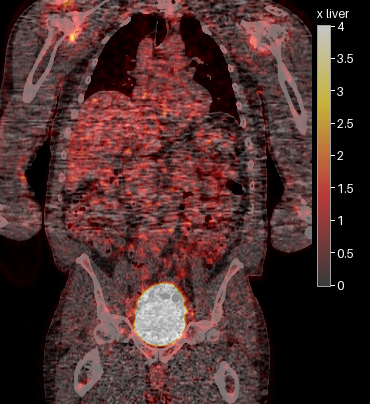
[18F]FDG PET/CT, coronal slice; PET fused with CT.
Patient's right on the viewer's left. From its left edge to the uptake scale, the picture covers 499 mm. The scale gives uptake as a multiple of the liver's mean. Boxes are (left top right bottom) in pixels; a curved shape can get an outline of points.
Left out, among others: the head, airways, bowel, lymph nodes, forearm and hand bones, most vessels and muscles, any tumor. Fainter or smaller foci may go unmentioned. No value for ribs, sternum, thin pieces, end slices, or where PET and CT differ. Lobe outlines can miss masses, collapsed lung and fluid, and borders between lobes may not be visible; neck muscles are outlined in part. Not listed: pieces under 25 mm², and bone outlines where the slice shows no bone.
The plane lies in the middle of the trunk.
Urinary bladder, (133 304 184 342), peak over 4 x liver, where the scale ends. The gallbladder is at (102 158 120 169). Liver, (65 92 160 195), here 1.0 times the whole liver's mean. The left lower lobe is at (233 116 238 122). The right middle lobe is at (84 70 134 99), mean uptake 0.3 times the liver's. The left upper lobe is at (180 18 237 115), mean uptake 0.2 times the liver's. Right upper lobe (95 16 154 72): mean uptake 0.2 times the liver's. Pancreas, (126 164 153 200) and (171 148 192 164), mean uptake 0.7 times the liver's. Stomach, (194 124 221 150), mean uptake 0.8 times the liver's; within 1 cm of its outline or inside it: peak uptake 2.2 times the liver's mean. Myocardium, outline 190,82 199,83 206,89 210,95 210,106 201,120 197,120 194,123 179,123 169,118 169,111 174,116 184,119 185,117 195,116 204,104 204,95 195,87 190,87 188,85, mean uptake 0.5 times the liver's. Left atrium, (151 75 185 107), mean uptake 0.8 times the liver's. Right atrium (133 83 162 116): mean uptake 0.9 times the liver's. Left ventricle (169 85 203 118): mean uptake 0.8 times the liver's. The aorta is at (161 209 177 236) and (161 41 183 55), mean uptake 0.8 times the liver's. Left common iliac artery at (154 237 168 261). Left iliac artery: (186 302 192 306). Right iliac artery at (136 246 144 257) and (126 297 132 303). The left external iliac or femoral vein is at (185 306 193 318), mean uptake 1.4 times the liver's. The left common iliac vein is at (148 247 154 255). The right common iliac vein is at (140 239 150 251). The right iliac vein is at (126 303 134 315). The inferior vena cava is at (140 217 158 238) and (145 117 153 120), mean uptake 0.7 times the liver's. Portal and splenic vein at (135 154 153 166) and (171 161 174 164). Pulmonary artery, (149 54 184 72), mean uptake 0.9 times the liver's. Left gluteus medius, (229 275 253 331), mean uptake 0.3 times the liver's. The right gluteus medius is at (62 275 81 328), mean uptake 0.2 times the liver's. Left gluteus minimus, (223 283 235 317) and (232 323 236 333), mean uptake 0.3 times the liver's. Right gluteus minimus (82 269 93 317): mean uptake 0.2 times the liver's. Left iliopsoas, (193 263 228 317) and (222 338 228 349), mean uptake 0.3 times the liver's. Right iliopsoas (92 262 126 314): mean uptake 0.3 times the liver's. Left ilium, acetabulum and pubic bone outline 233,259 238,259 242,263 242,267 229,277 223,301 220,304 219,320 209,323 203,334 203,339 199,342 183,343 166,363 161,362 159,348 166,347 177,340 188,323 191,321 211,320 214,300: mean uptake 0.6 times the liver's. Right ilium, acetabulum and pubic bone, outline 82,253 85,253 88,258 107,311 113,315 123,316 128,319 139,339 149,347 156,348 154,362 149,365 146,357 132,340 120,342 115,339 112,328 106,322 97,318 92,277 76,261, mean uptake 0.6 times the liver's. Left femur (214 360 238 403) and (205 328 219 342): mean uptake 0.3 times the liver's. Right femur, (74 322 114 396), mean uptake 0.3 times the liver's. The left humerus is at outline 272,19 276,20 286,32 286,37 280,45 280,56 301,98 306,120 306,132 304,134 301,134 294,122 278,80 277,60 269,50 259,50 256,47 258,32, mean uptake 0.4 times the liver's. Right humerus, outline 52,13 67,16 73,23 74,34 69,43 61,41 57,45 47,74 32,99 28,103 24,103 24,86 30,70 47,39 48,32 45,28 45,20, mean uptake 0.5 times the liver's outside the focus. Left scapula, (241 19 266 47) and (265 6 284 19), mean uptake 0.6 times the liver's. Right scapula outline 96,6 98,6 97,8 82,20 79,33 75,36 74,23 66,15 66,12 68,10 81,12 and (48 0 67 5): mean uptake 0.9 times the liver's. Vertebra (157 0 179 9): mean uptake 0.7 times the liver's. Right ribs at (120 18 129 25) and (102 37 107 43) and (92 59 96 66) and (85 76 90 84) and (77 94 82 101) and (71 110 76 118) and (65 127 69 135) and (61 151 64 159) and (59 173 64 181). Left ribs at (202 26 210 34) and (219 45 225 53) and (228 64 231 71) and (232 83 237 90) and (236 102 241 109) and (240 119 245 126) and (246 138 250 148) and (249 160 252 169) and (249 182 253 189) and (247 205 252 213).
On PET there is increased uptake at (133 283 186 346), in or next to the urinary bladder (peak over 4 x liver, where the scale ends). The bladder's uptake reaches beyond its CT outline.
There is a focus of increased uptake at the edge of the right humerus (peak uptake 3.0 times the liver's mean), at (69 34 75 41). There is a focus of increased uptake at the level of the lower neck, 16 cm right of the midline, next to the right scapula (peak uptake 2.3 times the liver's mean), at (59 0 75 9).